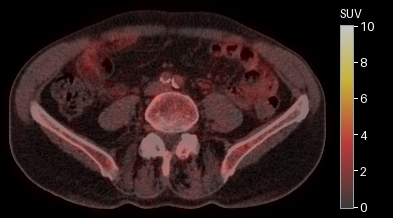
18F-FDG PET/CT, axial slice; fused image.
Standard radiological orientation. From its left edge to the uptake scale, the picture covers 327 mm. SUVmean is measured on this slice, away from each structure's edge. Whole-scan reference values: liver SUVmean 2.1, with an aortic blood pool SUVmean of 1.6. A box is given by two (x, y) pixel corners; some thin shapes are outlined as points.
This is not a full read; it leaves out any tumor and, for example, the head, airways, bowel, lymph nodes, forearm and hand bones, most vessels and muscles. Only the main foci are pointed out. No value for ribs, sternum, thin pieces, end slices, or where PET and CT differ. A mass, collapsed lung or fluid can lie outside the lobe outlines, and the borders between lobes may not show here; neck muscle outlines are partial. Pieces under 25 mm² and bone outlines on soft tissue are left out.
Level of the iliac crests.
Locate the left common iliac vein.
At (162, 86)-(170, 91).
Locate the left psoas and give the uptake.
At (204, 93)-(239, 129); SUVmean 1.0.
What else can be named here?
Left gluteus medius: outline (288, 126) (293, 126) (293, 131) (280, 145) (268, 151) (258, 162) (244, 168) (240, 166) (253, 150); SUVmean 0.7
Right common iliac artery: (159, 72)-(172, 83)
Right gluteus medius: outline (43, 130) (49, 130) (78, 147) (93, 161) (95, 168) (87, 168) (54, 145); SUVmean 0.8
Left common iliac artery: (171, 75)-(184, 88)
Right deep back muscles: (120, 152)-(161, 196); SUVmean 0.8
Left ilium: outline (304, 93) (307, 97) (306, 116) (254, 146) (238, 161) (224, 182) (220, 167) (228, 150) (280, 118); SUVmean 1.4
Left deep back muscles: (174, 158)-(218, 197); SUVmean 0.8
Right ilium: outline (31, 101) (38, 103) (74, 135) (104, 150) (115, 163) (115, 179) (104, 176) (96, 161) (78, 146) (37, 122) (31, 116); SUVmean 1.5
Vertebrae (parts of two levels): (145, 92)-(198, 131) and (139, 133)-(155, 156) and (182, 135)-(199, 154) and (148, 137)-(170, 174) and (176, 138)-(192, 157); SUVmean 1.8
Right psoas: (99, 97)-(136, 128); SUVmean 0.9
Right common iliac vein: (145, 83)-(158, 96)